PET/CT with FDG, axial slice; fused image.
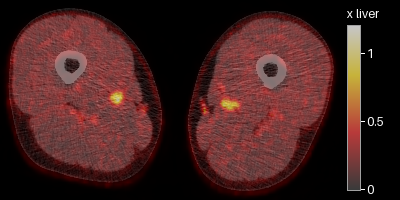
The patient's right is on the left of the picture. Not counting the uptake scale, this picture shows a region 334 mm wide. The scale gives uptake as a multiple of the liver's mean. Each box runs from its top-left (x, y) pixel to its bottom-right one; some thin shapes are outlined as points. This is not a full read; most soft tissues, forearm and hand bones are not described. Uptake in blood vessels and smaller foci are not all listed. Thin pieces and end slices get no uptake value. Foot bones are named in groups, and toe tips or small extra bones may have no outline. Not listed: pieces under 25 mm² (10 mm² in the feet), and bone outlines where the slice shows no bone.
Thigh level.
| Structure | Location | Uptake |
|---|---|---|
| left femur | (256, 53) to (286, 89) | mean uptake 0.1 times the liver's |
| right femur | (54, 50) to (86, 84) | mean uptake 0.1 times the liver's |